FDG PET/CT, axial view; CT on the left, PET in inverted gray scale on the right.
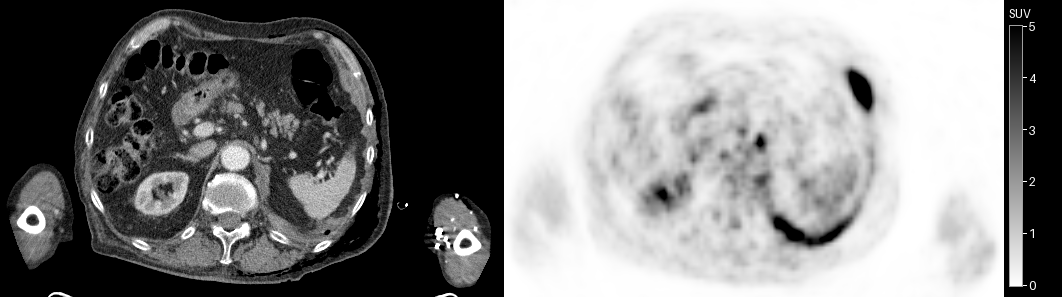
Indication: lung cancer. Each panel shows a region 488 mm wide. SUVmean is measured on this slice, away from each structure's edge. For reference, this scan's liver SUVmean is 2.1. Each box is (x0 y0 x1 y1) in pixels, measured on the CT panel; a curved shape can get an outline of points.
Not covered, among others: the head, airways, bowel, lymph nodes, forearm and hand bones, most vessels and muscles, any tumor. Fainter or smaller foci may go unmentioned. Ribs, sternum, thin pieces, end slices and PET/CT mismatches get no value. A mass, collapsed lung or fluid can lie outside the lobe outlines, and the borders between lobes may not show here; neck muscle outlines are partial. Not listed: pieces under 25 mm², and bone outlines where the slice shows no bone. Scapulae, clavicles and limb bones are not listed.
Abdominal level.
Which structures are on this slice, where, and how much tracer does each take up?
Right adrenal gland: (181 155 199 162). The right kidney is at (135 172 188 214), SUVmean 2.5, above the liver. The pancreas is at (271 111 297 134) and (229 103 236 110). The spleen is at (288 149 356 217), SUVmean 2.0, similar to the liver. The stomach is at (184 71 239 110), SUVmean 1.7, below the liver. Aorta (221 145 248 170): SUVmean 1.9, similar to the liver. Inferior vena cava (189 140 216 157): SUVmean 1.6, below the liver. Portal and splenic vein: (192 123 213 137). Left deep back muscles, (235 237 296 270), SUVmean 1.0. The right deep back muscles are at (158 237 219 264), SUVmean 0.8. Vertebrae (parts of two levels), outline 218,174 236,174 247,178 253,186 254,196 239,182 220,180 211,184 215,175 and (203 198 231 213) and (243 223 248 233) and (214 228 245 264), SUVmean 0.9. The right ribs are at (127 40 139 48) and (100 85 106 97) and (86 129 93 147) and (92 191 103 211) and (182 227 194 238) and (134 240 150 250). Left ribs at (368 111 371 124) and (368 148 373 162) and (352 194 365 214) and (270 231 287 242) and (314 242 330 251).
Increased uptake in or close to the right kidney lies at (152 188 164 201); peak above SUV 5, the top of the scale.
There is increased uptake at (269 216 343 244), (344 70 367 109) and (252 136 259 147) (highest among them: peak above SUV 5, the top of the scale).